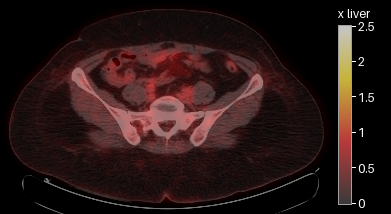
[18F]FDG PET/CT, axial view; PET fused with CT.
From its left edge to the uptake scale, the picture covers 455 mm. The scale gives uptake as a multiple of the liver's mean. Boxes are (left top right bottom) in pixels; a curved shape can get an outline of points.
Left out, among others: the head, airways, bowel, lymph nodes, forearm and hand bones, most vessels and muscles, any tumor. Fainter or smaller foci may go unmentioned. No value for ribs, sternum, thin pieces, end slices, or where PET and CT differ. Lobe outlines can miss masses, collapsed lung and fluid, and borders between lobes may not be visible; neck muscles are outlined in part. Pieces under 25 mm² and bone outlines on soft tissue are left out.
The slice passes through the pelvis.
Structures:
Left iliac artery: (183 87 189 93)
Right iliac artery: (146 84 154 92)
Left iliac vein: (176 92 189 103)
Right iliac vein: (146 94 153 101)
Left deep back muscles: (169 136 189 152); mean uptake 0.3 times the liver's
Right deep back muscles: (142 137 163 152); mean uptake 0.3 times the liver's
Left gluteus maximus: (207 135 236 147); mean uptake 0.2 times the liver's
Right gluteus maximus: (87 131 125 147); mean uptake 0.2 times the liver's
Left gluteus medius: (211 91 262 135); mean uptake 0.2 times the liver's
Right gluteus medius: (70 86 120 132); mean uptake 0.3 times the liver's
Left psoas: (189 82 213 103); mean uptake 0.2 times the liver's
Left iliacus: outline 247,80 246,87 236,97 216,108 207,108
Right psoas: (123 84 145 103); mean uptake 0.3 times the liver's
Right iliacus: outline 92,83 123,104 124,108 114,106 107,102 94,90
Left ilium: outline 256,74 261,78 261,87 224,110 209,127 205,138 198,145 194,145 190,138 204,120 206,112 219,110 239,97; mean uptake 0.5 times the liver's
Right ilium: outline 76,68 82,70 90,87 108,104 126,112 129,124 139,137 136,144 130,143 125,138 118,122 105,105 72,79 72,73; mean uptake 0.5 times the liver's
Sacrum: (128 108 203 138); mean uptake 0.5 times the liver's
Vertebra: (153 96 182 107)